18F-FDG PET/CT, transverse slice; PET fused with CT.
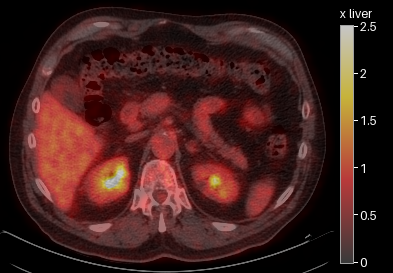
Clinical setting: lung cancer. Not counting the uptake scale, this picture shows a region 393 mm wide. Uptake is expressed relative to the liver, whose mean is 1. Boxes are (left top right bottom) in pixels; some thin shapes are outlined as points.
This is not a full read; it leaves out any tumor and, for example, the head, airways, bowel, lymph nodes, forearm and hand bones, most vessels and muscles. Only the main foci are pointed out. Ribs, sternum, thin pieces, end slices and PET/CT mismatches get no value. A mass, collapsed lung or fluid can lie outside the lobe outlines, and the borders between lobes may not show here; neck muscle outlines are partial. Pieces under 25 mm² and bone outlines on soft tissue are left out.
Abdomen.
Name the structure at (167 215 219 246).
Left deep back muscles, mean uptake 0.2 times the liver's.
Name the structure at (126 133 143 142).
Inferior vena cava.
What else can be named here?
Left adrenal gland: (185 142 198 152)
Right deep back muscles: (104 215 156 244); mean uptake 0.3 times the liver's
Right kidney: (85 157 129 203); mean uptake 1.2 times the liver's
Left kidney: (191 165 238 202); mean uptake 1.0 times the liver's
Gallbladder: (52 75 80 110); mean uptake 0.5 times the liver's
Left ribs: (302 102 309 118) and (299 143 306 158) and (275 187 293 207) and (179 189 191 208) and (213 223 235 230)
Aorta: (150 134 175 157); mean uptake 0.7 times the liver's
Portal and splenic vein: (189 126 199 138)
Spleen: (245 180 273 215); mean uptake 0.7 times the liver's
Vertebrae (parts of two levels): (140 160 180 215) and (159 215 165 231); mean uptake 0.7 times the liver's
Pancreas: outline 194,116 199,121 207,116 212,129 222,141 239,149 243,154 247,160 247,168 242,169 232,164 218,152 217,147 209,147 209,143 196,134 192,123 and (140 92 168 116); mean uptake 0.6 times the liver's
Right ribs: (32 98 38 112) and (28 134 34 147) and (35 179 51 200) and (130 189 142 209) and (89 224 110 230)
Liver: (35 92 103 210); here 1.0 times the whole liver's mean
Increased uptake in or close to the left kidney lies at (213 178 217 183); peak uptake 2.2 times the liver's mean. On PET there is increased uptake at (104 169 124 188), in or next to the right kidney (peak above 2.5 times the liver's mean, the top of the scale).